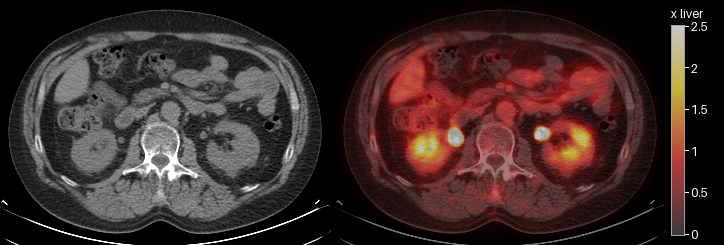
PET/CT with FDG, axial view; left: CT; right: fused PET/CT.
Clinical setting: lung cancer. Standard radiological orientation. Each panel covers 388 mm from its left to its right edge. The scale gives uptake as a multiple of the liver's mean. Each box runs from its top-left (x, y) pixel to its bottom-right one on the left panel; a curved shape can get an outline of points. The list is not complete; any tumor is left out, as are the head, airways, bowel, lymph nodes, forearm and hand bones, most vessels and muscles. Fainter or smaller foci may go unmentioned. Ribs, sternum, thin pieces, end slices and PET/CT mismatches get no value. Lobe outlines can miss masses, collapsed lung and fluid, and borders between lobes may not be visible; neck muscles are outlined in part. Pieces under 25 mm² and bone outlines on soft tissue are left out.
Abdominal level.
Outlined structures:
Left kidney: (207, 120) to (258, 169); mean uptake 1.3 times the liver's
Right kidney: (71, 129) to (116, 171); mean uptake 1.4 times the liver's
Liver: (55, 59) to (89, 102); here 1.0 times the whole liver's mean
Pancreas: (135, 88) to (162, 102)
Aorta: (161, 101) to (179, 121); mean uptake 0.8 times the liver's
Inferior vena cava: (137, 106) to (148, 117)
Left deep back muscles: (167, 178) to (228, 217); mean uptake 0.3 times the liver's
Right deep back muscles: (87, 177) to (154, 217); mean uptake 0.3 times the liver's
Left psoas: (181, 138) to (195, 165); mean uptake 0.3 times the liver's
Right psoas: (127, 136) to (138, 163)
Vertebra: (123, 123) to (196, 178); mean uptake 0.5 times the liver's
Right ribs: (35, 136) to (41, 151) and (62, 177) to (75, 185)
Left ribs: (285, 146) to (293, 160) and (242, 185) to (257, 191)
Increased uptake in or close to the left kidney lies at (200, 127) to (214, 139) and (244, 135) to (250, 141); brightest of these: peak above 2.5 times the liver's mean, the top of the scale. On PET there is increased uptake at (83, 142) to (90, 152), (93, 140) to (100, 150) and (113, 128) to (128, 145), in or next to the right kidney (brightest of these: peak above 2.5 times the liver's mean, the top of the scale).